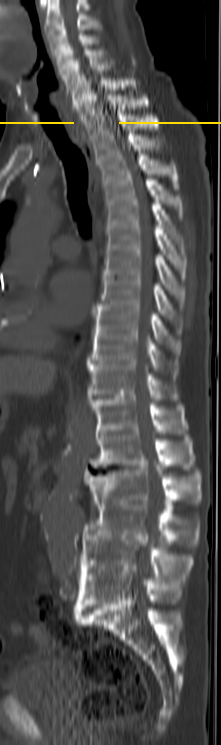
Sagittal CT along the spine; the yellow line, broken over the vertebra, marks the level of the next picture.
The line runs through the body of T1.
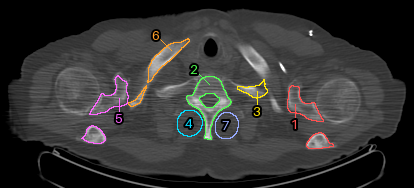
Transverse CT slice, bone window.
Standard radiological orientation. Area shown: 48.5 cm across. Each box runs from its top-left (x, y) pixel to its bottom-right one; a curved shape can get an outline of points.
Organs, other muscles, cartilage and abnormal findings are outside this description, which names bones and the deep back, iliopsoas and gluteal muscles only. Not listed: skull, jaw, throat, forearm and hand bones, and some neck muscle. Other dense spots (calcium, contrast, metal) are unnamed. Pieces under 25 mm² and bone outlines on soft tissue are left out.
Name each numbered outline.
1: left scapula
2: T1
3: left rib 1
4: right paraspinal muscles
5: right scapula
6: right clavicle
7: left paraspinal muscles
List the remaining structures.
Part of T2: (236, 111) to (242, 117)
Right rib 1: (155, 84) to (185, 96)
Left clavicle: (238, 44) to (268, 77) and (271, 98) to (280, 111)
Left humerus: (315, 78) to (359, 124)
Right humerus: (56, 67) to (100, 116)